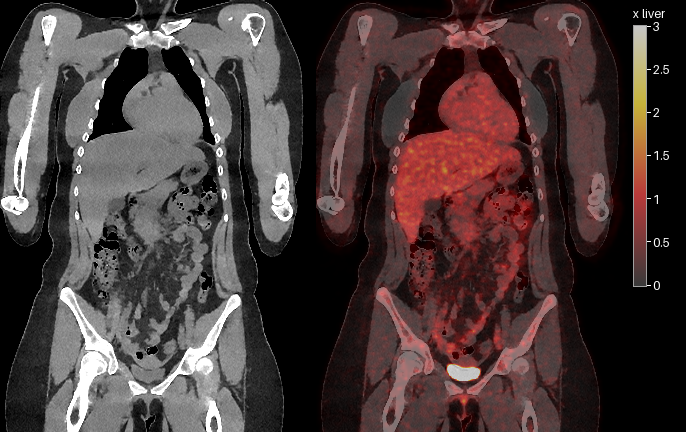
[18F]FDG PET/CT, coronal view; left: CT; right: fused PET/CT.
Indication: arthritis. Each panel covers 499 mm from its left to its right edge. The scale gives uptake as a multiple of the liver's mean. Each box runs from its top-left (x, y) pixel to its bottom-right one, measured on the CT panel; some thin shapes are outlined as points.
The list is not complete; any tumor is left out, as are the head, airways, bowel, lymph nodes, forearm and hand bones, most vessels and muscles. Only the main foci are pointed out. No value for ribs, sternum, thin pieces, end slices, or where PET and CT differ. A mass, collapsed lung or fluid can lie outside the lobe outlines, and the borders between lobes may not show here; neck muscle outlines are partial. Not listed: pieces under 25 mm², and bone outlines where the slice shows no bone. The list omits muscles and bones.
The plane lies in the front part of the trunk.
| Structure | Location | Uptake |
|---|---|---|
| urinary bladder | (131, 365) to (164, 381) | peak above 3 times the liver's mean, the top of the scale |
| gallbladder | (107, 196) to (125, 211) | mean uptake 0.3 times the liver's |
| liver | (79, 130) to (204, 241) | mean uptake on this slice 1.0 times the whole liver's mean |
| right middle lobe | (91, 85) to (131, 136) | mean uptake 0.1 times the liver's |
| left upper lobe | outline (175, 45) (181, 47) (193, 71) (199, 77) (204, 97) (205, 113) (209, 120) (209, 131) (213, 136) (213, 141) (207, 140) (203, 136) (204, 124) (200, 111) (182, 88) (177, 77) (168, 68) (161, 53) (161, 50) (167, 50) | mean uptake 0.2 times the liver's |
| right upper lobe | (104, 47) to (146, 90) | mean uptake 0.2 times the liver's |
| pancreas | outline (166, 179) (176, 181) (177, 185) (168, 192) (164, 199) (156, 202) (153, 215) (146, 220) (143, 226) (136, 230) (133, 224) (135, 215) (130, 213) (131, 210) (141, 203) (145, 192) (153, 189) (158, 182) | mean uptake 0.6 times the liver's |
| stomach | (180, 157) to (207, 184) | mean uptake 0.6 times the liver's |
| myocardium | outline (176, 97) (184, 97) (191, 102) (201, 117) (201, 133) (190, 143) (185, 143) (175, 138) (164, 120) (164, 107) (167, 102) | mean uptake 0.9 times the liver's |
| right atrium | (122, 80) to (145, 119) | mean uptake 0.7 times the liver's |
| left ventricle | (174, 106) to (196, 139) | mean uptake 0.8 times the liver's |
| right ventricle | (135, 77) to (182, 139) | mean uptake 0.8 times the liver's |
| left iliac artery | (179, 325) to (184, 332) | - |
| right iliac artery | (118, 316) to (123, 326) | - |
| left external iliac vein | (177, 332) to (184, 349) | - |
| right iliac vein | (115, 326) to (121, 341) | - |
| pulmonary artery | (161, 74) to (171, 78) | - |